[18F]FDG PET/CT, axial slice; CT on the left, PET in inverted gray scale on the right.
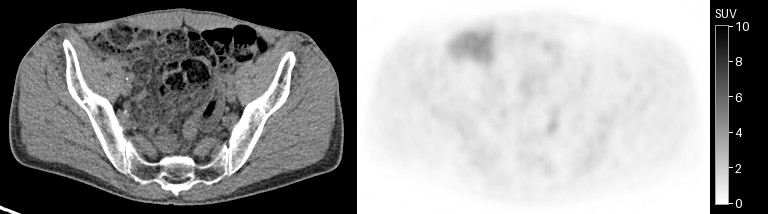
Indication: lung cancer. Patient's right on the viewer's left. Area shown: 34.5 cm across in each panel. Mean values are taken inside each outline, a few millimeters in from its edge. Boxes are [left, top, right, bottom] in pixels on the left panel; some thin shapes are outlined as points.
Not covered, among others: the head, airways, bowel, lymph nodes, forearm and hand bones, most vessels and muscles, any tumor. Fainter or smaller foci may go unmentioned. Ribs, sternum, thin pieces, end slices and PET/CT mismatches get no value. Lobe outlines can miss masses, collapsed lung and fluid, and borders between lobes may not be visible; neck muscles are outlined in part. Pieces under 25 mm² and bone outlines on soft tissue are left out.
Pelvic level.
The left iliac artery is at [226, 74, 233, 84]. The right iliac artery is at [126, 73, 134, 81]. Left iliac vein: [226, 84, 234, 101]. Right iliac vein: [121, 82, 131, 95]. The left deep back muscles are at [192, 187, 205, 195]. The right deep back muscles are at [146, 185, 160, 192]. Left gluteus maximus, outline 315,141 324,144 324,150 316,160 269,173 233,189 226,187 229,179 254,162, SUVmean about 0.6. Right gluteus maximus outline 24,128 90,151 124,174 133,184 133,189 123,189 80,167 35,155 24,144: SUVmean about 0.6. The left gluteus medius is at [260, 60, 331, 150], SUVmean about 0.8. Right gluteus medius [21, 50, 97, 147]: SUVmean about 0.8. Left gluteus minimus outline 305,54 313,57 314,64 301,99 293,109 269,121 271,114 289,95 295,64: SUVmean about 1.0. Right gluteus minimus outline 51,44 59,48 65,86 87,119 78,118 64,106 49,83 48,48: SUVmean about 1.2. The left iliopsoas is at [234, 39, 290, 99], SUVmean about 0.8. The right iliopsoas is at [69, 34, 122, 96], SUVmean about 0.9. Left ilium outline 289,51 293,53 294,63 287,96 265,120 244,163 229,173 228,148 232,133 245,108 268,89 278,65: SUVmean about 1.2. The right ilium is at outline 64,40 70,42 76,53 83,81 111,105 127,144 125,163 120,166 115,167 109,160 88,113 69,90, SUVmean about 1.2. The sacrum is at [126, 144, 227, 193], SUVmean about 0.9.
Further areas of uptake in the abdomen or pelvis: [121, 42, 126, 48]; peak SUV 4.1 in this picture.